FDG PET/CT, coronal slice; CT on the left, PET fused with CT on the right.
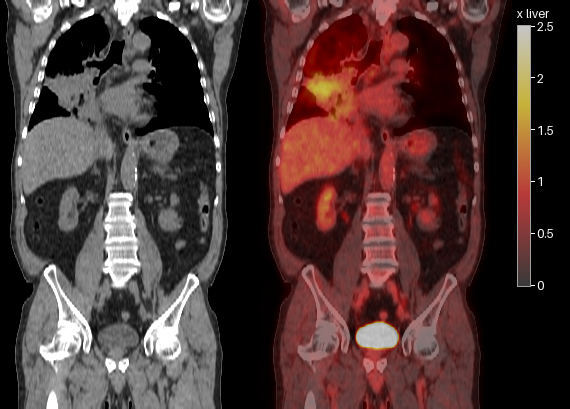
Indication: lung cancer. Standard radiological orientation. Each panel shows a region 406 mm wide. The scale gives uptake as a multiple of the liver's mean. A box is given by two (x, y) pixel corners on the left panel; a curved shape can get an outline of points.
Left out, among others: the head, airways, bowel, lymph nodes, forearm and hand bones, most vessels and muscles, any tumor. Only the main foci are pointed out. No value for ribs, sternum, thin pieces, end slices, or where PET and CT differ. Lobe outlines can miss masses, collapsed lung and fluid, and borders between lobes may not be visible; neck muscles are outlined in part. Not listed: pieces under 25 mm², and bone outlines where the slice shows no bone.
The plane lies in the middle of the trunk.
| Structure | Location | Uptake |
|---|---|---|
| left adrenal | (142, 172)-(145, 177) | - |
| right adrenal | (93, 162)-(99, 174) | - |
| bladder | (98, 325)-(137, 349) | peak above the display maximum of 2.5 x liver |
| left kidney | (158, 194)-(181, 230) | - |
| right kidney | (58, 187)-(79, 230) | about 1.1 x liver |
| liver | (21, 119)-(111, 193) | mean uptake on this slice 1.0 times the whole liver's mean |
| lower lobe of the left lung | (146, 84)-(213, 133) and (137, 131)-(144, 133) | about 0.2 x liver |
| lower lobe of the right lung | outline (47, 100) (49, 106) (58, 106) (59, 109) (62, 109) (63, 115) (48, 115) (47, 118) (42, 118) (41, 115) (39, 121) (34, 121) (29, 127) (34, 115) (34, 109) (40, 103) (46, 103) | - |
| upper lobe of the left lung | (141, 19)-(199, 99) | about 0.2 x liver |
| upper lobe of the right lung | outline (91, 16) (97, 16) (103, 22) (107, 34) (106, 43) (100, 49) (96, 49) (97, 44) (103, 43) (103, 37) (98, 36) (96, 31) (92, 30) (91, 46) (91, 41) (88, 40) (86, 43) (86, 37) (83, 36) (80, 30) (76, 40) (70, 41) (71, 44) (74, 44) (74, 52) (76, 53) (77, 50) (77, 55) (74, 58) (64, 58) (63, 65) (59, 65) (59, 56) (62, 59) (64, 53) (58, 41) (61, 40) (61, 37) (64, 37) (66, 41) (67, 34) (70, 33) (72, 28) (78, 22) (90, 19) | - |
| pancreas | (165, 175)-(177, 180) | - |
| stomach with its contents | (141, 128)-(179, 164) | about 0.7 x liver |
| heart muscle | (142, 116)-(145, 118) | - |
| left atrium | (101, 84)-(138, 118) | about 0.8 x liver |
| aorta | (121, 150)-(137, 189) and (133, 31)-(150, 49) | about 0.8 x liver |
| left iliac artery | (142, 293)-(145, 299) | - |
| left external iliac artery | (147, 312)-(151, 317) | - |
| right iliac artery | (97, 287)-(100, 296) and (94, 300)-(96, 305) | - |
| left iliac vein | (128, 281)-(138, 296) and (140, 306)-(147, 321) | - |
| right iliac vein | (97, 278)-(108, 308) | - |
| IVC | (97, 128)-(110, 152) | about 0.8 x liver |
| pulmonary artery | (133, 62)-(149, 74) | about 0.8 x liver |
| left gluteus medius | (192, 290)-(210, 339) | about 0.4 x liver |
| right gluteus medius | (25, 284)-(48, 342) | about 0.4 x liver |
| left gluteus minimus | (181, 300)-(194, 342) | about 0.3 x liver |
| right gluteus minimus | (42, 287)-(57, 336) | about 0.4 x liver |
| left iliopsoas muscle | outline (137, 209) (159, 256) (159, 289) (163, 293) (170, 293) (179, 281) (185, 278) (181, 296) (169, 308) (166, 308) (160, 317) (154, 317) (151, 300) (146, 296) (143, 281) (141, 280) (141, 259) (138, 249) (140, 240) (136, 233) (138, 219) (135, 212) and (168, 362)-(181, 377) | about 0.3 x liver |
| right iliopsoas muscle | (57, 215)-(103, 317) and (59, 362)-(68, 377) | about 0.4 x liver |
| left iliac bone and acetabulum | outline (188, 275) (194, 275) (198, 283) (189, 293) (182, 306) (181, 314) (178, 318) (177, 333) (167, 333) (156, 343) (156, 346) (154, 342) (152, 352) (150, 355) (146, 355) (143, 349) (143, 340) (147, 331) (182, 296) | about 0.3 x liver |
| left body of the pubic bone | (119, 359)-(128, 371) | - |
| right iliac bone and acetabulum | outline (48, 265) (54, 265) (55, 277) (64, 296) (85, 318) (90, 331) (90, 349) (88, 352) (84, 352) (82, 339) (79, 339) (74, 333) (67, 333) (66, 330) (61, 330) (58, 327) (59, 306) (56, 293) (44, 274) | about 0.4 x liver |
| right body of the pubic bone | (105, 359)-(115, 371) | - |
| left clavicle | (169, 3)-(178, 8) | - |
| right clavicle | (72, 0)-(83, 5) | - |
| left femur | (156, 334)-(180, 358) | about 0.1 x liver |
| right femur | (40, 328)-(80, 371) and (47, 390)-(57, 408) | about 0.2 x liver |
| left humerus | (203, 0)-(229, 21) | about 0.1 x liver |
| right humerus | (26, 0)-(51, 11) | about 0.1 x liver |
| left scapula | (192, 0)-(197, 8) | - |
| right scapula | (34, 6)-(51, 21) and (59, 0)-(68, 5) | - |
| vertebrae (parts of six levels) | (116, 0)-(139, 5) and (118, 6)-(132, 21) and (105, 203)-(130, 221) and (105, 225)-(135, 243) and (105, 247)-(139, 264) and (108, 269)-(134, 286) | about 0.6 x liver |
| right ribs | (80, 9)-(93, 18) and (61, 25)-(69, 30) and (49, 41)-(54, 49) and (42, 56)-(46, 65) and (38, 72)-(43, 80) and (34, 87)-(39, 96) and (29, 103)-(33, 111) and (23, 128)-(26, 136) and (18, 156)-(20, 164) and (20, 197)-(23, 202) | - |
| left ribs | (133, 6)-(137, 11) and (157, 12)-(170, 21) and (179, 28)-(187, 33) and (192, 44)-(196, 52) and (198, 62)-(202, 68) and (201, 78)-(205, 86) and (204, 94)-(208, 102) and (209, 112)-(213, 121) and (214, 137)-(219, 146) and (216, 162)-(220, 171) and (214, 197)-(217, 205) | - |
Focal uptake in the chest, right of the midline, at (50, 81)-(82, 99): up to 1.8 x liver. There is a focus of increased uptake in the chest, right of the midline (up to 1.4 x liver), at (59, 75)-(61, 77).